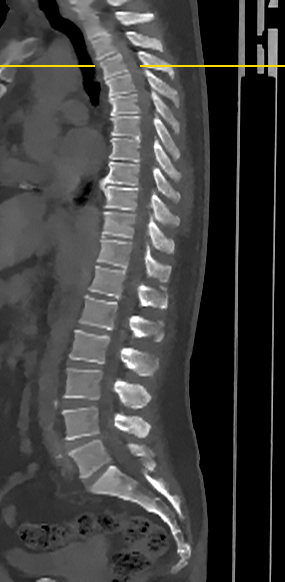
Sagittal CT along the spine; the yellow line, broken over the vertebra, marks the level of the next picture.
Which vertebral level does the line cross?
The line runs through the body of T3.
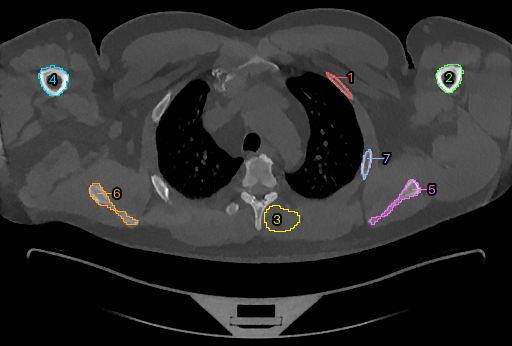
CT, axial slice, bone window.
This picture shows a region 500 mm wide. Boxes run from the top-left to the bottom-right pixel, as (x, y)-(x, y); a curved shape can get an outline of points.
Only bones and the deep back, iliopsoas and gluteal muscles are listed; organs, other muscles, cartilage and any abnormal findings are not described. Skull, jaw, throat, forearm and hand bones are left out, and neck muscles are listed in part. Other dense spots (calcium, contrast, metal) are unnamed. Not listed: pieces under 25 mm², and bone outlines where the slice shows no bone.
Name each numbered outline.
1: left 2nd rib
2: left humerus
3: left deep back muscles
4: right humerus
5: left scapula
6: right scapula
7: left 3rd rib
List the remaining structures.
T3 vertebra: (241, 156)-(277, 187) and outline (276, 196) (264, 206) (260, 220) (261, 227) (258, 230) (256, 229) (255, 211) (253, 206) (244, 199) (263, 203)
Part of T4: (226, 203)-(238, 213) and (241, 191)-(254, 199) and (265, 193)-(275, 199) and (285, 203)-(291, 209)
Right 1st rib: (214, 81)-(225, 91) and (213, 69)-(220, 76)
Right 2nd rib: (152, 92)-(170, 121)
Right 3rd rib: (151, 175)-(168, 201)
Sternum: outline (257, 53) (262, 54) (270, 64) (266, 67) (240, 69) (227, 90) (224, 84) (227, 73) (234, 72) (250, 56)
Right deep back muscles: (217, 206)-(253, 234)